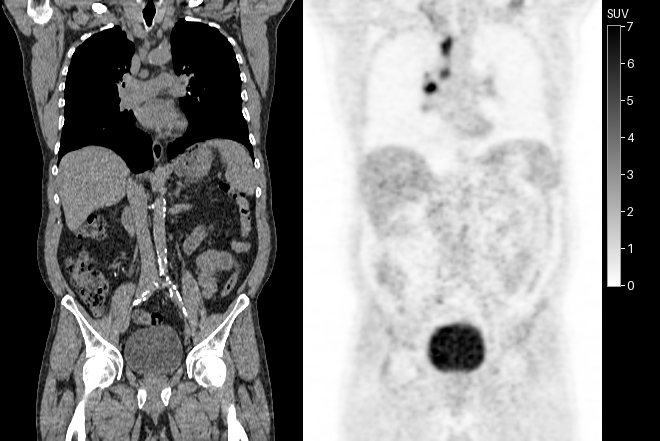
[18F]FDG PET/CT, coronal reformat; CT on the left, PET in inverted gray scale on the right.
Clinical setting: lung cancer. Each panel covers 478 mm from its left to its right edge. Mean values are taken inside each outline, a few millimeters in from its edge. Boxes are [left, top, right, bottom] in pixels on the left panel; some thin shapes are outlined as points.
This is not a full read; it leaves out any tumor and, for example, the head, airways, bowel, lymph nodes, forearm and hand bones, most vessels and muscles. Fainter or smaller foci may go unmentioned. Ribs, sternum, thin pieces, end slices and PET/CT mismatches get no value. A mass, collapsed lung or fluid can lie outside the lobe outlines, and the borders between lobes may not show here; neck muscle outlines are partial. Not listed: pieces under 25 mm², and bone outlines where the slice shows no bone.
The plane lies in the middle of the trunk.
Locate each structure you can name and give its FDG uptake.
[{"structure": "left adrenal gland", "location": "[173, 182, 185, 196]"}, {"structure": "urinary bladder", "location": "[124, 325, 181, 372]", "uptake": "peak above SUV 7, the top of the scale"}, {"structure": "liver", "location": "[57, 146, 128, 230]", "uptake": "SUVmean 1.9"}, {"structure": "left lower lobe", "location": "[167, 111, 252, 159]", "uptake": "SUVmean 0.3"}, {"structure": "right lower lobe", "location": "[58, 114, 152, 172]", "uptake": "SUVmean 0.3"}, {"structure": "right middle lobe", "location": "[80, 99, 131, 119]", "uptake": "SUVmean 0.3"}, {"structure": "left upper lobe", "location": "[171, 19, 240, 121]", "uptake": "SUVmean 0.3"}, {"structure": "right upper lobe", "location": "[65, 26, 133, 117]", "uptake": "SUVmean 0.3"}, {"structure": "spleen", "location": "[204, 139, 254, 194]", "uptake": "SUVmean 1.6"}, {"structure": "stomach", "location": "[173, 144, 211, 177]", "uptake": "SUVmean 1.6"}, {"structure": "left thyroid lobe", "location": "[154, 2, 165, 23]", "uptake": "SUVmean 1.5"}, {"structure": "right thyroid lobe", "location": "[133, 2, 142, 22]", "uptake": "SUVmean 1.5"}, {"structure": "myocardium", "location": "[176, 118, 187, 132]"}, {"structure": "left atrium", "location": "[139, 98, 177, 128]", "uptake": "SUVmean 1.3"}, {"structure": "aorta", "location": "[152, 195, 165, 269] and [148, 49, 170, 63]", "uptake": "SUVmean 1.5"}, {"structure": "left iliac artery", "location": "outline 166,276 168,276 172,281 172,284 175,285 186,314 184,314 179,307 178,300 171,296", "uptake": "SUVmean 1.0"}, {"structure": "right iliac artery", "location": "outline 147,289 153,289 149,296 143,299 140,303 132,305 133,300 140,297"}, {"structure": "left iliac vein", "location": "[184, 323, 189, 337]"}, {"structure": "left common iliac vein", "location": "[159, 283, 163, 288]"}, {"structure": "right common iliac vein", "location": "[136, 278, 150, 296]", "uptake": "SUVmean 0.8"}, {"structure": "right iliac vein", "location": "[120, 313, 128, 331]", "uptake": "SUVmean 0.9"}, {"structure": "inferior vena cava", "location": "[126, 180, 155, 273]", "uptake": "SUVmean 1.4"}, {"structure": "pulmonary artery", "location": "[124, 73, 175, 104]", "uptake": "SUVmean 1.4 away from the focus"}, {"structure": "left gluteus medius", "location": "[241, 308, 255, 361]", "uptake": "SUVmean 1.1"}, {"structure": "right gluteus medius", "location": "[49, 319, 69, 367]", "uptake": "SUVmean 1.2"}, {"structure": "left gluteus minimus", "location": "[228, 315, 242, 367]", "uptake": "SUVmean 1.0"}, {"structure": "right gluteus minimus", "location": "[67, 310, 81, 363]", "uptake": "SUVmean 1.2"}, {"structure": "left iliopsoas", "location": "outline 185,272 191,274 202,300 206,317 212,313 222,312 228,307 232,298 236,298 234,307 228,316 214,327 202,341 198,342 192,341 192,332 190,331 182,296 182,278 and [220, 392, 228, 404] and [230, 377, 233, 386]", "uptake": "SUVmean 0.9"}, {"structure": "right iliopsoas", "location": "outline 124,283 130,283 132,290 118,328 116,342 112,344 106,341 87,322 80,308 92,317 97,317 98,319 105,317 110,311 117,289", "uptake": "SUVmean 1.1"}, {"structure": "left ilium and acetabulum", "location": "outline 241,293 244,293 248,298 248,303 241,311 236,313 231,321 221,356 207,356 196,365 194,363 191,366 191,376 188,376 186,360 190,351 197,343 205,340 225,320 234,309 237,298", "uptake": "SUVmean 1.4"}, {"structure": "left pubic bone", "location": "[161, 387, 170, 404]", "uptake": "SUVmean 1.0"}, {"structure": "right ilium and acetabulum", "location": "outline 65,295 70,295 76,309 98,335 116,347 122,360 122,371 119,378 117,378 117,368 113,369 108,361 104,359 89,359 86,356 86,345 81,327 74,313 62,303 62,298", "uptake": "SUVmean 1.3"}, {"structure": "right pubic bone", "location": "[137, 388, 145, 408]"}, {"structure": "left clavicle", "location": "[189, 0, 201, 7]"}, {"structure": "right clavicle", "location": "[92, 4, 105, 14]", "uptake": "SUVmean 0.8"}, {"structure": "left femur", "location": "[193, 357, 225, 387] and [228, 405, 247, 440]", "uptake": "SUVmean 0.8"}, {"structure": "right femur", "location": "outline 92,357 109,358 114,368 114,376 108,386 95,387 87,394 84,400 84,440 65,440 68,426 76,407 84,395 83,366 87,358", "uptake": "SUVmean 0.8"}, {"structure": "right humerus", "location": "[27, 0, 51, 23]", "uptake": "SUVmean 0.7"}, {"structure": "right ribs", "location": "[100, 24, 112, 29] and [81, 34, 90, 40] and [68, 49, 74, 55] and [62, 68, 67, 74] and [59, 83, 64, 89] and [59, 99, 64, 106] and [59, 116, 62, 128] and [54, 143, 59, 153] and [51, 165, 56, 174] and [54, 195, 57, 204]"}, {"structure": "left ribs", "location": "[186, 17, 199, 22] and [209, 23, 219, 27] and [228, 38, 234, 44] and [236, 54, 241, 63] and [240, 73, 245, 82] and [241, 90, 246, 100] and [242, 107, 248, 121] and [249, 133, 254, 143] and [254, 160, 258, 168] and [256, 188, 259, 196]"}]
There is a focus of increased uptake at the edge of the pulmonary artery (peak above SUV 7, the top of the scale), at [120, 83, 133, 93]. Focal uptake in the chest, near the midline, at [137, 36, 150, 57]: peak SUV 6.8 in this picture. A focus of increased uptake lies in the chest, near the midline, next to the pulmonary artery, at [136, 66, 147, 78]; peak SUV 5.1 in this picture. Focal uptake in the lower neck or upper chest, right of the midline, at [125, 13, 130, 22]: peak SUV 3.4 in this picture. A focus of increased uptake lies at the level of the lower neck, 10 cm left of the midline, at [207, 0, 219, 7]; peak SUV 3.3 in this picture.